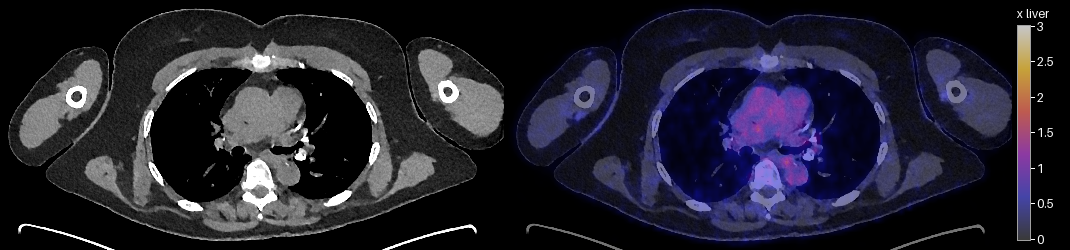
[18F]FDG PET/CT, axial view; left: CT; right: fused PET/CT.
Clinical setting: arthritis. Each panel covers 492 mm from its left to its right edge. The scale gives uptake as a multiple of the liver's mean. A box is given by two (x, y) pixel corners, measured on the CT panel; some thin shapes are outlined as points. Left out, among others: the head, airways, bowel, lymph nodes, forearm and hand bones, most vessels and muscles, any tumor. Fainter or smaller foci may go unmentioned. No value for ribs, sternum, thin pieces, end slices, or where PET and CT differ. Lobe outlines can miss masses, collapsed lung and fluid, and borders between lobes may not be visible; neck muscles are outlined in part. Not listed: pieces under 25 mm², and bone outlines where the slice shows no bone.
Chest.
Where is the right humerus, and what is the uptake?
At (65, 86)-(86, 108); mean uptake 0.2 times the liver's.
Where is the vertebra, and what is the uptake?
At (244, 159)-(272, 189) and (243, 193)-(275, 209); mean uptake 0.7 times the liver's.
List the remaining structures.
Right lower lobe: (151, 143)-(250, 202); mean uptake 0.2 times the liver's
Right upper lobe: (150, 67)-(250, 151); mean uptake 0.2 times the liver's
Right ribs: (167, 68)-(195, 89) and (144, 110)-(152, 137) and (149, 161)-(162, 184) and (241, 182)-(244, 190) and (176, 200)-(202, 211)
Left deep back muscles: (266, 201)-(300, 218); mean uptake 0.3 times the liver's
Left humerus: (439, 80)-(459, 102); mean uptake 0.2 times the liver's
Aorta: (236, 87)-(269, 119) and (277, 163)-(299, 185); mean uptake 1.0 times the liver's
Sternum: (249, 55)-(275, 70)
Right middle lobe: (161, 133)-(175, 142)
Pulmonary artery: (226, 87)-(300, 144); mean uptake 0.9 times the liver's
Right deep back muscles: (224, 202)-(255, 221); mean uptake 0.4 times the liver's
Left ribs: (332, 70)-(351, 84) and (366, 102)-(376, 121) and (369, 142)-(379, 163) and (324, 190)-(351, 206)
Left lower lobe: (290, 137)-(372, 198); mean uptake 0.2 times the liver's
Left upper lobe: (279, 67)-(372, 146); mean uptake 0.2 times the liver's